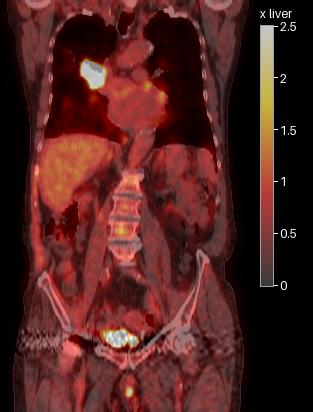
PET/CT with FDG, coronal slice; fused image.
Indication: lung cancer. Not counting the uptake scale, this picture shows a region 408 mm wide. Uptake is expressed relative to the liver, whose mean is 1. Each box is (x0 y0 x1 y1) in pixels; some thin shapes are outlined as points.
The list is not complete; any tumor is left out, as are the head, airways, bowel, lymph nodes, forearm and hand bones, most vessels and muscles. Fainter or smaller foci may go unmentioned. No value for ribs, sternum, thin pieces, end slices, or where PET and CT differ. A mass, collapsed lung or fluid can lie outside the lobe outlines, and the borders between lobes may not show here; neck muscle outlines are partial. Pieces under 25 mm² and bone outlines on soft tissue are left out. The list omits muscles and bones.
The plane lies in the middle of the trunk.
[{"structure": "left adrenal gland", "location": "(153 162 157 171)"}, {"structure": "right adrenal gland", "location": "outline 109,147 111,147 112,152 108,164 105,164 104,168 99,168 99,165 102,164 103,159 106,158 106,153 108,152"}, {"structure": "urinary bladder", "location": "(105 328 134 349)", "uptake": "peak over 2.5 x liver, where the scale ends"}, {"structure": "left kidney", "location": "(166 175 194 211)"}, {"structure": "liver", "location": "(39 134 108 214)", "uptake": "mean uptake on this slice 1.1 times the whole liver's mean"}, {"structure": "left lower lobe", "location": "(155 122 214 152)", "uptake": "mean uptake 0.2 times the liver's"}, {"structure": "right lower lobe", "location": "(45 91 103 133) and (66 109 69 111)", "uptake": "mean uptake 0.3 times the liver's"}, {"structure": "right middle lobe", "location": "(53 81 87 96)"}, {"structure": "left upper lobe", "location": "(144 12 209 127)", "uptake": "mean uptake 0.2 times the liver's"}, {"structure": "right upper lobe", "location": "(52 16 115 83)", "uptake": "mean uptake 0.2 times the liver's"}, {"structure": "pancreas", "location": "(170 162 185 174)"}, {"structure": "spleen", "location": "(201 162 213 177)", "uptake": "mean uptake 0.7 times the liver's"}, {"structure": "left atrium", "location": "(109 87 161 127)", "uptake": "mean uptake 0.8 times the liver's"}, {"structure": "aorta", "location": "(128 131 154 164) and (119 41 151 68)", "uptake": "mean uptake 0.7 times the liver's"}, {"structure": "left iliac artery", "location": "(136 275 143 280)"}, {"structure": "right iliac artery", "location": "(100 268 108 283)"}, {"structure": "right external iliac artery", "location": "(87 315 92 327)"}, {"structure": "left iliac vein", "location": "(121 268 137 277)"}, {"structure": "left external iliac vein", "location": "(155 309 160 320)"}, {"structure": "right external iliac or femoral vein", "location": "(89 321 94 336)"}, {"structure": "right common iliac vein", "location": "(105 256 110 267)"}, {"structure": "pulmonary artery", "location": "(108 69 146 90)", "uptake": "mean uptake 0.8 times the liver's"}]
There is a focus of increased uptake in the chest, right of the midline, next to the right upper lobe (peak over 2.5 x liver, where the scale ends), at (81 59 106 90). There is a focus of increased uptake in the region below the hip bones, near the midline (peak over 2.5 x liver, where the scale ends), at (127 390 131 395). A focus of increased uptake lies in the chest, left of the midline, next to the left atrium and the pulmonary artery, at (146 81 150 86); peak uptake 1.6 times the liver's mean.